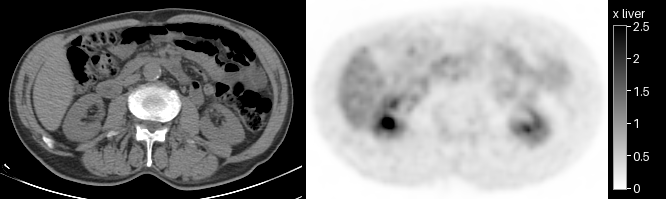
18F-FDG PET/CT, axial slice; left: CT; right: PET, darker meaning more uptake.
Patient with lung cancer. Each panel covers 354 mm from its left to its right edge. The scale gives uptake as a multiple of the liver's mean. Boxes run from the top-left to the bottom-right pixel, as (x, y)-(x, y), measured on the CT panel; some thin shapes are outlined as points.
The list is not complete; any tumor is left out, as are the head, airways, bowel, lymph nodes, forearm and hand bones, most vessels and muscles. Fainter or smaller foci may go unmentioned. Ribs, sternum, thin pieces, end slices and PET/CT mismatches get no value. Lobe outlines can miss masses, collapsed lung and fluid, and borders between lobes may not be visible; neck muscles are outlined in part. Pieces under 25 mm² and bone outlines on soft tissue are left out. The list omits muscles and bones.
Abdominal level.
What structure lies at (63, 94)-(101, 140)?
Right kidney, mean uptake 1.6 times the liver's.
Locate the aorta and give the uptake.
At (143, 64)-(161, 80); mean uptake 0.8 times the liver's.
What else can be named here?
Left kidney: (200, 104)-(243, 141); mean uptake 1.3 times the liver's
Inferior vena cava: (125, 74)-(139, 85)
Liver: (32, 45)-(72, 130); here 1.0 times the whole liver's mean
Increased uptake in or close to the right kidney lies at (74, 116)-(88, 129); peak above 2.5 times the liver's mean, the top of the scale.